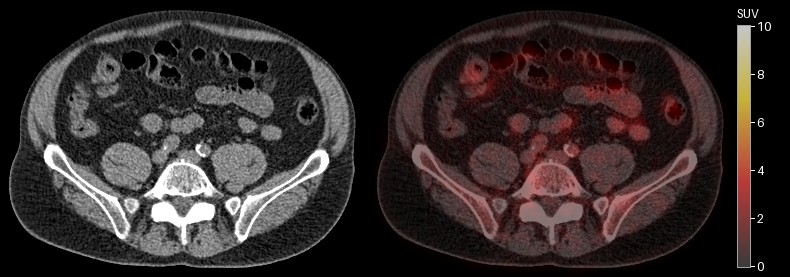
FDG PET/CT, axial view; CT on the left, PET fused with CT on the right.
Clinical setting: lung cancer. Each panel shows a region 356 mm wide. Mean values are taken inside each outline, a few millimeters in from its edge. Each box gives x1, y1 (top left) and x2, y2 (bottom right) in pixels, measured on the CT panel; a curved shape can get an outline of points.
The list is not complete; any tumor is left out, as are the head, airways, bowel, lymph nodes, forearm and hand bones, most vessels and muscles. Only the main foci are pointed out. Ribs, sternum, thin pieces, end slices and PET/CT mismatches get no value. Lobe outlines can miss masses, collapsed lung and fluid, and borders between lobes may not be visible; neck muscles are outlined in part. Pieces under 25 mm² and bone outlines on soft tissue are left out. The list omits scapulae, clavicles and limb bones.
Pelvic level.
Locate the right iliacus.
Outline 69,162 81,162 82,166 89,166 89,169 101,178 101,182 110,187 110,190 98,190 98,187 90,182 89,177 82,177 81,173 73,173 73,170 69,169.
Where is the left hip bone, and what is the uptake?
Outline 319,147 327,153 327,165 323,171 268,202 250,224 246,239 239,242 234,226 248,196 259,195 286,183; SUVmean about 1.3.
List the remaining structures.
Left deep back muscles: x1=194 y1=224 x2=230 y2=252; SUVmean about 0.6
Right iliac artery: x1=162 y1=135 x2=178 y2=151
Left iliac artery: x1=196 y1=143 x2=210 y2=157
Right gluteus medius: outline 48,174 60,174 69,187 77,187 93,207 106,216 106,227 94,227 85,215 73,211 61,198 61,191 48,182; SUVmean about 0.5
Right deep back muscles: x1=132 y1=220 x2=176 y2=252; SUVmean about 0.6
Right iliac vein: x1=151 y1=149 x2=166 y2=165
Sacrum: x1=225 y1=196 x2=239 y2=214 and x1=125 y1=198 x2=139 y2=212
Right psoas: x1=102 y1=145 x2=147 y2=186; SUVmean about 0.7
Right hip bone: outline 50,143 61,149 74,172 102,192 115,196 130,226 124,239 116,234 110,218 95,199 45,162 43,152; SUVmean about 1.2
Left gluteus medius: x1=252 y1=178 x2=322 y2=232; SUVmean about 0.6
Left iliacus: x1=256 y1=170 x2=289 y2=190
Left psoas: x1=211 y1=145 x2=264 y2=186; SUVmean about 0.8
Left iliac vein: x1=179 y1=150 x2=201 y2=165
Vertebra: x1=145 y1=161 x2=218 y2=197 and outline 165,204 172,207 179,221 189,218 194,206 203,210 210,219 187,222 184,226 186,243 182,243 181,225 156,220 160,212 167,208; SUVmean about 1.6